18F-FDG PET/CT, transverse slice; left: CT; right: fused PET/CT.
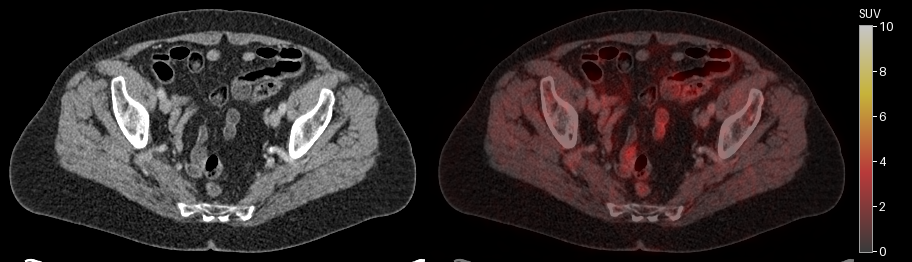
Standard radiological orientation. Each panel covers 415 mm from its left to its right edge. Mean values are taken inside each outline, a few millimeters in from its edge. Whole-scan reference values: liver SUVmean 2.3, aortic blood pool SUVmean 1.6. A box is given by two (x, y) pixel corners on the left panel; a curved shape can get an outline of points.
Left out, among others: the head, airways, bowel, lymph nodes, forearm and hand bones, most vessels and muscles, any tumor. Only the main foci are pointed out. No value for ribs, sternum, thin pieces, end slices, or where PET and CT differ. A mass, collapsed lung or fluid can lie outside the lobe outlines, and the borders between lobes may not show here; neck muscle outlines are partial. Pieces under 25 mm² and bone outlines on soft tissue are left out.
The slice passes through the pelvis.
Anatomy and uptake:
Left iliac artery: (279, 101)-(286, 112)
Right external iliac artery: (157, 87)-(164, 99)
Left external iliac vein: (268, 109)-(281, 126)
Right iliac vein: (159, 98)-(170, 112)
Left gluteus maximus: outline (359, 160) (367, 161) (367, 169) (357, 182) (313, 197) (272, 219) (257, 217) (265, 204) (308, 173); SUVmean about 0.8
Right gluteus maximus: outline (64, 140) (80, 149) (103, 153) (135, 170) (172, 201) (175, 216) (162, 216) (112, 186) (68, 168) (59, 155) (60, 143); SUVmean about 0.8
Left gluteus medius: (307, 96)-(375, 168); SUVmean about 0.8
Right gluteus medius: (59, 89)-(106, 149) and (119, 152)-(126, 157); SUVmean about 1.1
Left gluteus minimus: outline (345, 92) (357, 95) (346, 120) (324, 145) (311, 149) (334, 119) (339, 96); SUVmean about 0.9
Right gluteus minimus: outline (94, 81) (103, 83) (107, 109) (123, 133) (124, 142) (111, 135) (94, 114) (90, 99) (90, 86); SUVmean about 1.1
Left iliopsoas: (287, 72)-(337, 117); SUVmean about 1.2
Right iliopsoas: (105, 63)-(155, 108); SUVmean about 1.0
Left ilium: (290, 89)-(333, 159); SUVmean about 1.0
Right ilium: (111, 76)-(149, 148); SUVmean about 1.1
Sacrum: (179, 203)-(253, 220); SUVmean about 0.7